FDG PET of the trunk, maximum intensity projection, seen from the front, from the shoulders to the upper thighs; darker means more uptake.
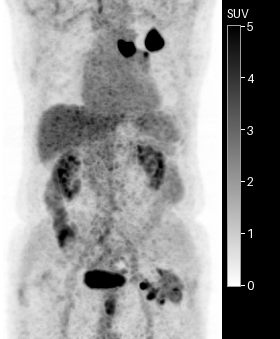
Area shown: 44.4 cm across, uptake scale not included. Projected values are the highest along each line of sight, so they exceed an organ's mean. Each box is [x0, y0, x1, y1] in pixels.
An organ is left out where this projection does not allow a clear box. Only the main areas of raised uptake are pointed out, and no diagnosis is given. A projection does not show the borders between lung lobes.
Heart [79, 64, 164, 114]: peak SUV 3.7 in this picture. The liver is at [36, 104, 131, 171], projected value about SUV 3.1. Spleen, [132, 110, 181, 152], projected value about SUV 2.5. The left kidney is at [132, 142, 168, 191], peak above SUV 5, the top of the scale. Right kidney, [50, 152, 85, 201], peak above SUV 5, the top of the scale. The urinary bladder is at [83, 268, 126, 297], peak above SUV 5, the top of the scale.
Focal uptake in the left lung field, in or next to the left upper lobe, at [144, 28, 164, 50]: peak above SUV 5, the top of the scale. A focus of increased uptake lies in the chest, left of the midline, at [116, 38, 136, 59]; peak above SUV 5, the top of the scale. Focal uptake over the left hip bone, at [138, 281, 151, 290]: peak above SUV 5, the top of the scale. There is a focus of increased uptake in the chest, left of the midline (peak above SUV 5, the top of the scale), at [142, 52, 148, 57]. Focal uptake over the left femur, at [172, 288, 178, 291]: peak SUV 4.8 in this picture.
Further increased uptake at [57, 227, 72, 246] and [104, 301, 113, 315] (brightest of these: peak above SUV 5, the top of the scale) lies outside the named organs, though on this projection it may overlap them. There is also increased uptake at [146, 287, 157, 300] on this projection (peak above SUV 5, the top of the scale).